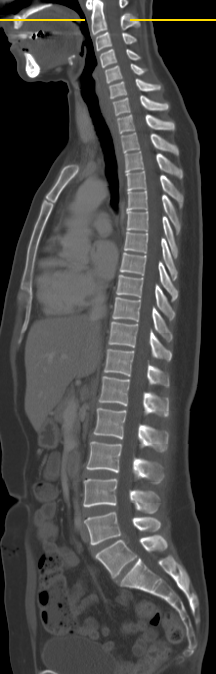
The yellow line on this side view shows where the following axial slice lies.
The line crosses the C2 vertebral body.
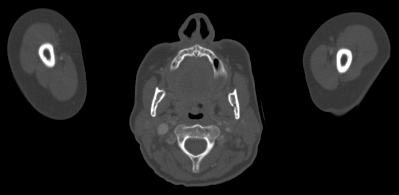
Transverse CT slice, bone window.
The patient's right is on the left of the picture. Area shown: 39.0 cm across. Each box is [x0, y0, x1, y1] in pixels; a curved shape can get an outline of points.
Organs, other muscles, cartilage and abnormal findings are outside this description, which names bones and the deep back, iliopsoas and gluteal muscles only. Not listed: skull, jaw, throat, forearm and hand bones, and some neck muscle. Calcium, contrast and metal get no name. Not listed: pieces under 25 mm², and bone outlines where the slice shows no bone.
The C2 vertebra is at [174, 124, 219, 172]. Left humerus at [336, 47, 351, 74]. Right humerus at [38, 42, 55, 68].